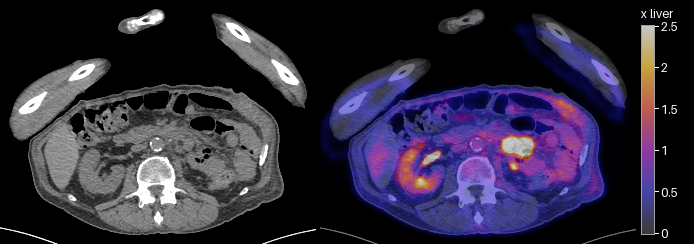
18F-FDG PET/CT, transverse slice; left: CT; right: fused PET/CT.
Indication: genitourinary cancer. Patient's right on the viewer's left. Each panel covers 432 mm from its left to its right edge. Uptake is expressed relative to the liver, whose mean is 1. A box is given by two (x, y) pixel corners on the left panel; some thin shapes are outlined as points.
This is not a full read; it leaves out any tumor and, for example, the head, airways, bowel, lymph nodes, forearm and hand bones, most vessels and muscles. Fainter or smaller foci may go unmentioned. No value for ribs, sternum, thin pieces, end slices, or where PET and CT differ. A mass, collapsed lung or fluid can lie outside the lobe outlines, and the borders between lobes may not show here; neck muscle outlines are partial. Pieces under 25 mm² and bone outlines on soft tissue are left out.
Abdomen.
Right kidney at (79, 150)-(123, 194). Liver, (44, 123)-(80, 189), mean uptake on this slice 0.7 times the whole liver's mean. The pancreas is at (128, 126)-(151, 142), mean uptake 0.7 times the liver's. The aorta is at (150, 138)-(163, 150), mean uptake 0.9 times the liver's. The inferior vena cava is at (131, 144)-(144, 151). Left deep back muscles, (165, 197)-(215, 227), mean uptake 0.4 times the liver's. Right deep back muscles (102, 202)-(153, 229): mean uptake 0.3 times the liver's. Left psoas at outline (175, 162) (178, 162) (181, 175) (190, 185) (190, 187) (185, 187) (179, 183) (174, 164). Right psoas (123, 166)-(134, 193): mean uptake 0.3 times the liver's. Vertebrae (parts of two levels), (125, 156)-(185, 206) and (146, 196)-(154, 203) and (161, 196)-(168, 203) and (154, 212)-(162, 221), mean uptake 0.7 times the liver's. Right rib: (68, 195)-(75, 199). The left ribs are at (259, 149)-(267, 164) and (240, 187)-(247, 194).
Increased uptake in or close to the right kidney lies at (97, 178)-(105, 185) and (103, 151)-(120, 164); brightest of these: peak above 2.5 times the liver's mean, the top of the scale.
There is increased uptake outside the named organs at (182, 137)-(213, 156) (peak above 2.5 times the liver's mean, the top of the scale).